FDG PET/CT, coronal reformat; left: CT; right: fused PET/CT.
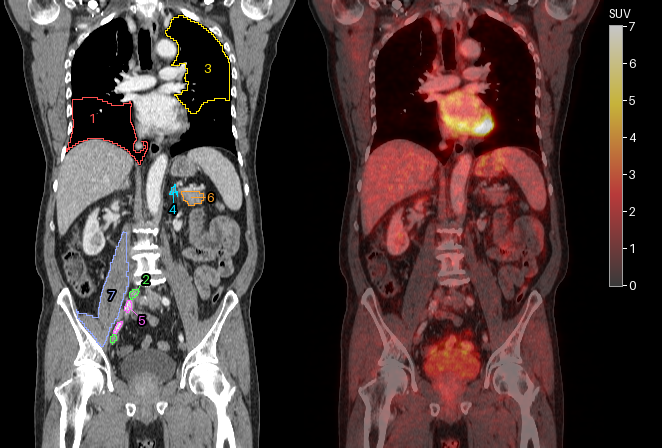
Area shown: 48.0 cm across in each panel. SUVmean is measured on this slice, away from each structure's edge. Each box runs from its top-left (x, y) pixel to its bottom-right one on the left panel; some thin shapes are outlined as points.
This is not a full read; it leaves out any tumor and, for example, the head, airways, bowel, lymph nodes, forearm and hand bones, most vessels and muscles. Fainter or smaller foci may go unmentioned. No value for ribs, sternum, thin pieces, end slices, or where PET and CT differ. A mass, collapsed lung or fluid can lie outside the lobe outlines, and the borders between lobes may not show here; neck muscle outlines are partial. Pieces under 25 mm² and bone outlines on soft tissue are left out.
The plane lies in the middle of the trunk.
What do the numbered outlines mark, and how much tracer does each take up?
1: right lower lobe, SUVmean about 0.5, well below the liver
2: right iliac or femoral vein
3: left upper lobe, SUVmean about 0.5, well below the liver
4: left adrenal gland
5: right iliac artery
6: pancreas, SUVmean about 1.4, below the liver
7: right iliopsoas, SUVmean about 0.6
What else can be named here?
Right adrenal gland: (116, 176) to (128, 190)
Urinary bladder: (121, 351) to (174, 380); peak SUV 4.0 in this picture
Right kidney: (82, 208) to (104, 254) and (110, 199) to (119, 211); SUVmean about 2.2, similar to the liver
Liver: (56, 141) to (132, 233); SUVmean about 2.0
Left lower lobe: (171, 99) to (236, 156); SUVmean about 0.5, well below the liver
Right middle lobe: (72, 86) to (122, 104); SUVmean about 0.5, well below the liver
Right upper lobe: (71, 19) to (131, 91); SUVmean about 0.5, well below the liver
Spleen: (187, 148) to (241, 211); SUVmean about 1.8, similar to the liver
Stomach: (171, 156) to (196, 177); SUVmean about 2.5, above the liver
Myocardium: (174, 118) to (186, 132); peak over SUV 7, where the scale ends
Left atrium: (136, 92) to (176, 130); SUVmean about 3.4, above the liver
Right atrium: (138, 126) to (144, 132)
Aorta: (146, 154) to (167, 213) and (157, 41) to (175, 57); SUVmean about 1.8, similar to the liver
Left iliac artery: (161, 296) to (169, 305) and (178, 334) to (183, 340)
Left iliac vein: (148, 291) to (158, 308)
Left external iliac vein: (178, 341) to (184, 350)
Inferior vena cava: (138, 129) to (147, 136) and (136, 142) to (140, 147)
Portal and splenic vein: (182, 186) to (204, 190)
Pulmonary artery: (119, 75) to (154, 91) and (159, 67) to (176, 80); SUVmean about 1.9, similar to the liver
Left gluteus medius: (228, 306) to (246, 370); SUVmean about 1.1
Right gluteus medius: (44, 306) to (64, 383); SUVmean about 0.9
Left gluteus minimus: (218, 319) to (234, 372); SUVmean about 1.0
Right gluteus minimus: (59, 315) to (76, 374); SUVmean about 1.0
Left iliopsoas: outline (167, 249) (170, 253) (170, 258) (179, 262) (187, 274) (195, 298) (198, 321) (203, 321) (206, 317) (209, 317) (216, 310) (218, 304) (222, 302) (219, 316) (192, 348) (188, 348) (185, 344) (185, 330) (176, 298) (171, 288) (170, 274) (165, 261); SUVmean about 0.7
Left psoas: (164, 238) to (166, 245)
Left ilium and acetabulum: outline (230, 289) (236, 294) (236, 303) (224, 317) (215, 339) (215, 357) (217, 358) (215, 366) (202, 365) (192, 372) (188, 372) (184, 375) (183, 387) (180, 387) (182, 367) (188, 352) (201, 342) (220, 316) (225, 294); SUVmean about 0.8
Left inferior pubic (ischiopubic) ramus: (157, 401) to (166, 413); SUVmean about 1.1
Right ilium and acetabulum: outline (63, 287) (67, 287) (69, 291) (71, 305) (76, 318) (95, 339) (105, 356) (109, 367) (111, 391) (109, 391) (107, 381) (103, 376) (102, 380) (94, 370) (77, 368) (74, 363) (77, 352) (80, 350) (80, 343) (65, 309) (57, 303) (58, 294); SUVmean about 0.7
Right inferior pubic (ischiopubic) ramus: (126, 403) to (134, 415)
Left clavicle: (204, 0) to (212, 5)
Right clavicle: (88, 0) to (96, 8)
Left femur: (188, 362) to (234, 447); SUVmean about 0.5
Right femur: (54, 366) to (103, 447); SUVmean about 0.5
Left humerus: (241, 0) to (271, 20); SUVmean about 0.4
Right humerus: (27, 0) to (58, 25); SUVmean about 0.8
Left scapula: (224, 0) to (233, 5)
Right scapula: (65, 0) to (74, 8)
Vertebrae (parts of five levels): (136, 0) to (156, 3) and (137, 4) to (156, 16) and (133, 229) to (156, 233) and (132, 238) to (156, 248) and (132, 253) to (160, 275) and (136, 279) to (164, 286); SUVmean about 1.4
Right ribs: (100, 13) to (112, 23) and (77, 34) to (87, 42) and (70, 51) to (73, 55) and (65, 60) to (69, 68) and (65, 73) to (70, 81) and (66, 88) to (70, 98) and (66, 105) to (71, 115) and (68, 122) to (71, 134) and (61, 146) to (64, 160) and (53, 180) to (56, 190) and (49, 221) to (53, 230)
Left ribs: (182, 9) to (198, 20) and (209, 26) to (220, 35) and (224, 43) to (229, 50) and (229, 54) to (234, 61) and (232, 67) to (236, 78) and (230, 86) to (236, 96) and (230, 105) to (234, 117) and (232, 126) to (236, 138) and (237, 152) to (241, 166) and (245, 184) to (248, 194)